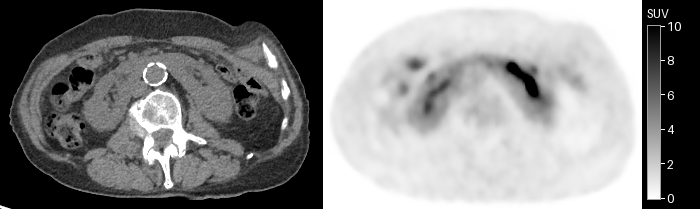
FDG PET/CT, axial slice; CT on the left, PET in inverted gray scale on the right.
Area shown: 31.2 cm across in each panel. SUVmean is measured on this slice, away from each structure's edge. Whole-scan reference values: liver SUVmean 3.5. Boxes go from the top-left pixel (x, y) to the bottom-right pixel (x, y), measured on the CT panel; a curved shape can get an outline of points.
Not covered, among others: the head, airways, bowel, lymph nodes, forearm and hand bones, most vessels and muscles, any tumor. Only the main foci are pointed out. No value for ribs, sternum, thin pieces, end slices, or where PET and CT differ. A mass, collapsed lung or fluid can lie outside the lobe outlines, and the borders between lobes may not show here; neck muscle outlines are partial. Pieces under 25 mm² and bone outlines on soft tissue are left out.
Abdomen.
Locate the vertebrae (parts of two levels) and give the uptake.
Outline (157, 90) (174, 96) (180, 109) (182, 130) (201, 138) (204, 143) (188, 139) (185, 151) (180, 155) (171, 128) (149, 131) (139, 123) (132, 108) and (143, 138) to (152, 156) and outline (171, 145) (174, 146) (176, 154) (168, 157) (171, 186) (166, 187) (164, 184) (166, 176) (161, 163) (156, 158) (149, 160) (148, 154) (153, 151) (163, 156) (165, 150); SUVmean 2.3.
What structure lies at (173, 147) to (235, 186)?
Left deep back muscles, SUVmean 1.1.
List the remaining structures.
Left psoas: (187, 103) to (215, 136); SUVmean 1.1
Inferior vena cava: (130, 80) to (146, 96)
Right psoas: (109, 121) to (129, 153); SUVmean 1.1
Right deep back muscles: (91, 162) to (161, 189); SUVmean 1.1
Left kidney: (202, 81) to (232, 122); SUVmean 5.5, above the liver
Right kidney: (84, 80) to (123, 131); SUVmean 4.4, above the liver
Left ribs: (282, 83) to (289, 97) and (282, 119) to (286, 128)
Aorta: (144, 63) to (166, 85); SUVmean 3.0, similar to the liver
On PET there is increased uptake at (179, 60) to (224, 106), in or next to the left kidney (peak above SUV 10, the top of the scale). On PET there is increased uptake at (100, 78) to (128, 116) and (106, 75) to (111, 80), in or next to the right kidney (brightest of these: peak SUV 7.7 in this picture).
Further areas of uptake in the abdomen or pelvis: (86, 60) to (98, 68); peak SUV 7.0 in this picture.